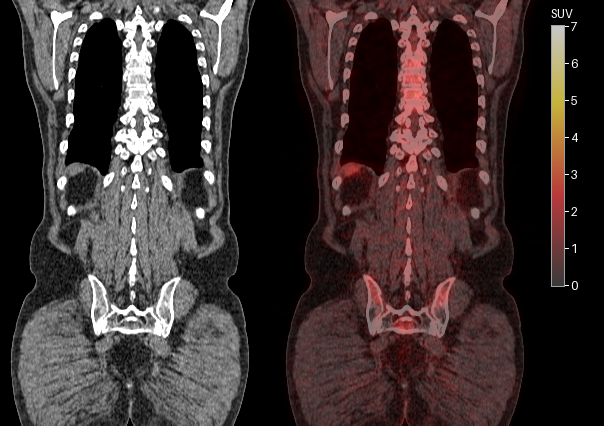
[18F]FDG PET/CT, coronal reformat; CT on the left, PET fused with CT on the right.
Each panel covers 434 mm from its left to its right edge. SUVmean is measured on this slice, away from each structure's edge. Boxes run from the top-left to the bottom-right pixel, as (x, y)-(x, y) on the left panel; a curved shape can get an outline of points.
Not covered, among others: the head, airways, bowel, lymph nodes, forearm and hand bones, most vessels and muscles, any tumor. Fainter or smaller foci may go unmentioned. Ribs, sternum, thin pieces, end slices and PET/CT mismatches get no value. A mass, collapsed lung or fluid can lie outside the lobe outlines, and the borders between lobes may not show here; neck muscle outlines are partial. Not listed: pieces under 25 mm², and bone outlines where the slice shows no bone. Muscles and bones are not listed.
The plane lies in the back part of the trunk.
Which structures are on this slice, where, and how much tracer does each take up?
Liver: (67, 161)-(85, 175). Left lower lobe, (154, 26)-(202, 170), SUVmean about 0.3. The right lower lobe is at (66, 62)-(120, 172), SUVmean about 0.4. Left upper lobe: outline (168, 21) (175, 21) (185, 28) (191, 36) (195, 52) (165, 25). The right upper lobe is at (76, 19)-(120, 78), SUVmean about 0.4.